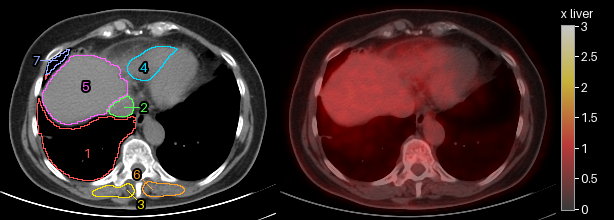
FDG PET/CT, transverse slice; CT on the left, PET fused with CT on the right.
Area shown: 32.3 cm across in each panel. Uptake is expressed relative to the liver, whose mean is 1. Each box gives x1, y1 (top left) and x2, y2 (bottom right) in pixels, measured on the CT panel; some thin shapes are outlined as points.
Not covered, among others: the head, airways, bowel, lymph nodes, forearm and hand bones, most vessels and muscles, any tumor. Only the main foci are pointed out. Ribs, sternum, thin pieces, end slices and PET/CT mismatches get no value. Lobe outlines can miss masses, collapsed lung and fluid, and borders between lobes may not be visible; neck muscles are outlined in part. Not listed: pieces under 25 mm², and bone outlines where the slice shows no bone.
Level of the lung bases and upper abdomen.
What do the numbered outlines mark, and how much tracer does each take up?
1: right lower lobe, mean uptake 0.5 times the liver's
2: inferior vena cava, mean uptake 0.9 times the liver's
3: right deep back muscles, mean uptake 0.3 times the liver's
4: right ventricle, mean uptake 0.7 times the liver's
5: liver, here 0.9 times the whole liver's mean
6: left deep back muscles, mean uptake 0.4 times the liver's
7: right middle lobe
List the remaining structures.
Left lower lobe: x1=156 y1=78 x2=240 y2=179; mean uptake 0.2 times the liver's
Left upper lobe: x1=218 y1=66 x2=236 y2=86
Myocardium: x1=149 y1=49 x2=199 y2=107
Left ventricle: x1=167 y1=55 x2=191 y2=90; mean uptake 0.3 times the liver's
Aorta: x1=143 y1=120 x2=164 y2=145; mean uptake 0.6 times the liver's
Vertebrae (parts of two levels): x1=114 y1=139 x2=160 y2=185 and x1=136 y1=183 x2=140 y2=195; mean uptake 0.9 times the liver's
Right ribs: x1=46 y1=47 x2=62 y2=61 and x1=35 y1=77 x2=41 y2=95 and x1=32 y1=117 x2=37 y2=136 and x1=45 y1=160 x2=66 y2=180 and x1=93 y1=167 x2=119 y2=184
Left ribs: x1=223 y1=53 x2=235 y2=66 and x1=237 y1=79 x2=243 y2=95 and x1=236 y1=117 x2=242 y2=137 and x1=153 y1=162 x2=174 y2=181 and x1=199 y1=165 x2=224 y2=185